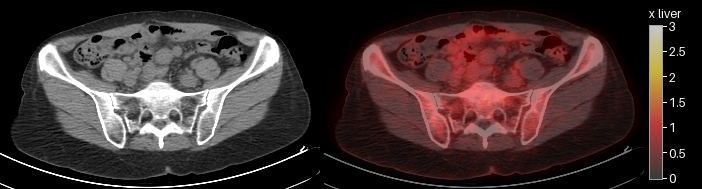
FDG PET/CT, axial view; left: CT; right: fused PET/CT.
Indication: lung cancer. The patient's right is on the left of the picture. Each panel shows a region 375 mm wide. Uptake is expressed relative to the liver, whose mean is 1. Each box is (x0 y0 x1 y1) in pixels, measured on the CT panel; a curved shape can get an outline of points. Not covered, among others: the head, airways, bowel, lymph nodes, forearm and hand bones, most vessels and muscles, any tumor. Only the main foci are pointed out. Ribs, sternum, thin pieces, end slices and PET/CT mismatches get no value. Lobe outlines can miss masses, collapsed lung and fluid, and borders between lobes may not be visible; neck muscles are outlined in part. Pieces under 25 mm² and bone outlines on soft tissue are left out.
Pelvis.
| Structure | Location | Uptake |
|---|---|---|
| left iliac artery | (191 62 194 68) | - |
| right iliac artery | (131 60 136 66) | - |
| left iliac vein | (181 74 196 86) | - |
| right iliac vein | (125 71 136 85) | - |
| left paraspinal muscles | (166 134 191 149) | about 0.3 x liver |
| right paraspinal muscles | (129 134 156 149) | about 0.4 x liver |
| left gluteus maximus | outline 260,105 265,106 265,112 259,120 222,140 214,141 222,127 | about 0.2 x liver |
| right gluteus maximus | outline 57,113 63,113 89,127 102,137 106,145 99,146 70,132 56,119 | about 0.3 x liver |
| left gluteus medius | outline 277,64 280,75 275,89 222,122 220,117 228,97 235,90 262,77 | about 0.3 x liver |
| right gluteus medius | (40 73 99 127) | about 0.3 x liver |
| left iliopsoas muscle | (194 59 250 87) | about 0.3 x liver |
| right iliopsoas muscle | (69 59 126 91) | about 0.4 x liver |
| left iliac bone | outline 263,37 275,42 277,60 263,71 238,83 225,95 213,134 199,144 198,121 207,108 208,92 226,87 243,75 252,66 | about 0.8 x liver |
| right iliac bone | outline 48,45 54,46 62,65 73,78 91,90 111,94 112,111 121,119 125,130 122,147 106,138 96,104 88,93 40,68 39,53 | about 0.8 x liver |
| sacrum | (111 82 206 147) | about 0.8 x liver |